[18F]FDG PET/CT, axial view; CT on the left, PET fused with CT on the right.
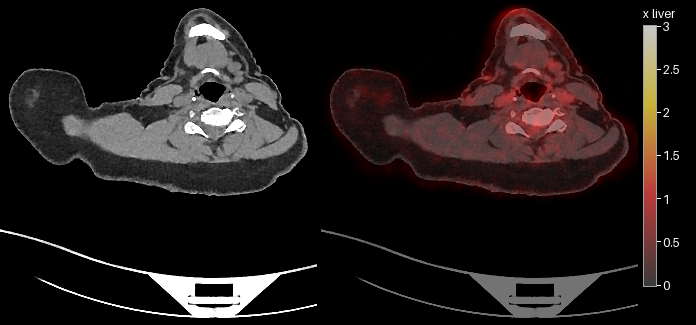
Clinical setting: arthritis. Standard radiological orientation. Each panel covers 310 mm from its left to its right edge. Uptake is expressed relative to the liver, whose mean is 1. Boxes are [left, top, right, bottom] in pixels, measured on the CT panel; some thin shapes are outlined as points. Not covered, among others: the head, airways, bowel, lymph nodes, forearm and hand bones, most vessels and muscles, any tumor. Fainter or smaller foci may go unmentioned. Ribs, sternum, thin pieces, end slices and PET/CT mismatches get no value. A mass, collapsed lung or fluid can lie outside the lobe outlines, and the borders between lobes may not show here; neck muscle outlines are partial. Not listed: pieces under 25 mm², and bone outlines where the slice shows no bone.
Level of the middle cervical spine.
Left deep back muscles (part) [224, 137, 245, 156]: mean uptake 0.5 times the liver's. Right deep back muscles (part) at [179, 140, 203, 154]. The cervical vertebrae (parts of two levels) are at [201, 107, 243, 123] and [226, 120, 243, 131] and [184, 121, 206, 136] and [238, 124, 245, 131].